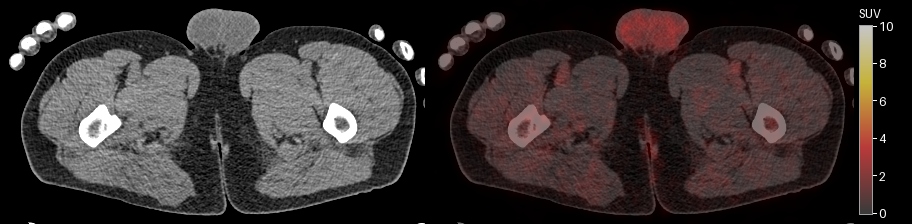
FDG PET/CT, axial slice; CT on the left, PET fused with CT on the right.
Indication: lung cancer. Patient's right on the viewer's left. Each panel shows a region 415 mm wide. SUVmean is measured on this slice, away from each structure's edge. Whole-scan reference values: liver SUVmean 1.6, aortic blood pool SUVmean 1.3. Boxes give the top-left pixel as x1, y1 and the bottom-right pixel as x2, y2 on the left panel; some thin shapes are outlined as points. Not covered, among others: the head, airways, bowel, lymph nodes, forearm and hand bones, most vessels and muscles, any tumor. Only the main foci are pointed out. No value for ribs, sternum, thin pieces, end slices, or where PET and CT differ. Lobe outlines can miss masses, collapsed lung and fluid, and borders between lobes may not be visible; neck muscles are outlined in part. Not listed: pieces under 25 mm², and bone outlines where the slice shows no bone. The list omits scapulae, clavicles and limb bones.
Level of the upper thighs, below the pelvic bones.
Left gluteus maximus, x1=262 y1=151 x2=368 y2=194, mean SUV 0.7. The right gluteus maximus is at x1=68 y1=151 x2=190 y2=200, mean SUV 0.7.